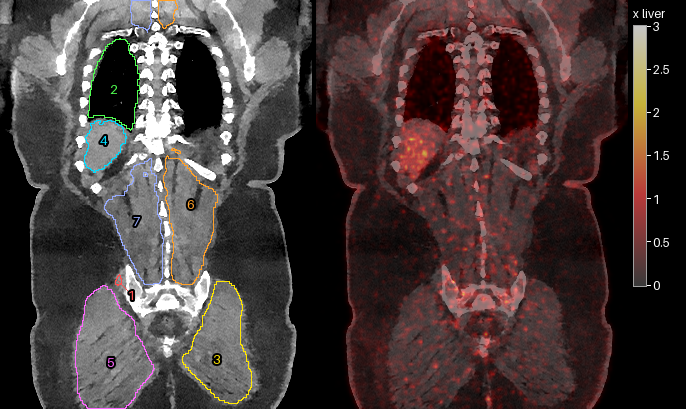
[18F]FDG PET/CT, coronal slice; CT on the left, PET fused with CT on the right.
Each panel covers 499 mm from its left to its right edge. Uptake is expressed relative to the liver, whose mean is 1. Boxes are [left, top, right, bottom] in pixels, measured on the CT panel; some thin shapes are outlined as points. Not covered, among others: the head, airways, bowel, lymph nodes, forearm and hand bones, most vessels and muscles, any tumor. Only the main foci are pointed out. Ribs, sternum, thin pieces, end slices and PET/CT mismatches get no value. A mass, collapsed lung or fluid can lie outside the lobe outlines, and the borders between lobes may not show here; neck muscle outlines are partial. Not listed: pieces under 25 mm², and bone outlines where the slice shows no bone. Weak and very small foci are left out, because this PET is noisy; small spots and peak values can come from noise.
The plane lies in the back part of the trunk.
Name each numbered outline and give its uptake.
1: right gluteus medius
2: right lower lobe, mean uptake 0.3 times the liver's
3: left gluteus maximus, mean uptake 0.2 times the liver's
4: liver, here 0.9 times the whole liver's mean
5: right gluteus maximus, mean uptake 0.2 times the liver's
6: left deep back muscles, mean uptake 0.3 times the liver's
7: right deep back muscles, mean uptake 0.3 times the liver's
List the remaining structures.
Left lower lobe: [175, 35, 223, 134]; mean uptake 0.2 times the liver's
Right upper lobe: [115, 36, 118, 38]
Left ilium: [194, 270, 209, 308]; mean uptake 0.5 times the liver's
Right ilium: [126, 264, 141, 310]; mean uptake 0.5 times the liver's
Sacrum and coccyx: outline 166,279 169,283 177,283 182,288 189,289 189,293 197,301 198,308 195,314 184,308 185,300 173,285 165,285 158,289 156,294 146,303 148,310 143,314 138,312 138,300 146,295 144,289 150,288 155,283 162,285 and [156, 293, 178, 308] and [164, 338, 174, 357]; mean uptake 0.7 times the liver's
Left scapula: outline 215,0 228,0 225,3 238,27 242,30 249,50 254,55 254,73 249,79 246,78 244,72 247,56 245,54 245,46 241,44 238,28 234,27 234,21 229,11; mean uptake 0.4 times the liver's
Right scapula: outline 82,0 96,0 93,0 87,6 82,18 79,20 78,27 65,43 64,72 60,73 56,65 56,56 62,52 68,30 84,12 86,4; mean uptake 0.4 times the liver's
Vertebrae (parts of 18 levels): [152, 0, 156, 4] and [152, 11, 157, 15] and [151, 20, 159, 29] and [168, 24, 177, 34] and [135, 26, 144, 35] and [147, 31, 167, 42] and [140, 43, 153, 53] and [159, 43, 171, 50] and [146, 51, 153, 63] and [161, 51, 167, 63] and [161, 70, 165, 79] and [147, 71, 151, 79] and [163, 86, 165, 94] and [147, 88, 151, 94] and [161, 100, 168, 110] and [147, 101, 153, 110] and [142, 114, 172, 135] and [141, 135, 163, 153] and [166, 136, 174, 142] and [140, 153, 146, 158] and [154, 158, 162, 169] and [158, 180, 162, 189] and [160, 200, 165, 214] and [164, 220, 169, 234] and [166, 241, 168, 250] and [165, 259, 167, 263] and [165, 268, 168, 275]; mean uptake 0.4 times the liver's
Right ribs: [100, 29, 131, 39] and [130, 44, 138, 50] and [88, 49, 98, 59] and [138, 56, 144, 63] and [83, 66, 91, 75] and [140, 69, 146, 78] and [82, 81, 89, 90] and [140, 83, 146, 93] and [80, 98, 86, 108] and [139, 98, 146, 109] and [136, 114, 143, 127] and [79, 115, 84, 127] and [135, 134, 141, 140] and [76, 136, 82, 148] and [128, 154, 136, 163] and [75, 161, 81, 172] and [90, 184, 99, 194]
Left ribs: outline 180,26 184,26 185,28 190,29 203,29 210,35 210,38 208,35 198,32 179,32 178,29 and [174, 41, 181, 48] and [212, 48, 222, 58] and [169, 55, 176, 63] and [220, 68, 228, 75] and [168, 68, 173, 78] and [167, 81, 174, 92] and [223, 83, 229, 93] and [224, 98, 231, 107] and [169, 100, 178, 108] and [224, 114, 232, 123] and [174, 116, 181, 125] and [221, 131, 231, 144] and [176, 135, 184, 143] and [222, 154, 231, 164] and outline 185,159 193,161 202,168 212,171 215,175 215,179 207,179 199,174 185,162